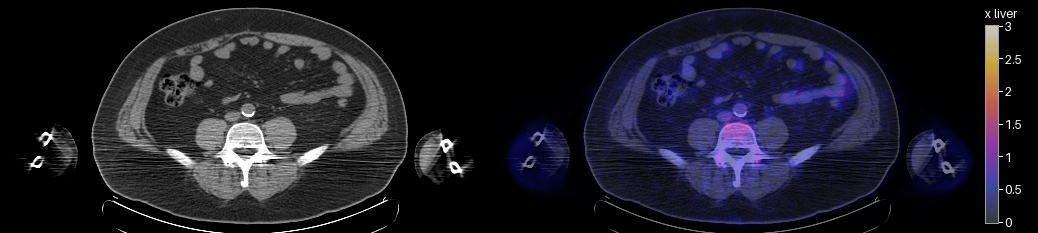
PET/CT with FDG, axial slice; left: CT; right: fused PET/CT.
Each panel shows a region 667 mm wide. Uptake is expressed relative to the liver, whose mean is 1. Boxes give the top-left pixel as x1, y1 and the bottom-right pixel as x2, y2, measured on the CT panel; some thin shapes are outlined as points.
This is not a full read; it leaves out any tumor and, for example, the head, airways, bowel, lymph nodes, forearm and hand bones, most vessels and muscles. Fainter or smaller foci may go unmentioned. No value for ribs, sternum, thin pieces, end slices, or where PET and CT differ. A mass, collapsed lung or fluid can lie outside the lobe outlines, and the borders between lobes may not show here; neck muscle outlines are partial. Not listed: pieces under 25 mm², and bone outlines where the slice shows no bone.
Level of the iliac crests.
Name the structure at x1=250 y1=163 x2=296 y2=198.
Left deep back muscles, mean uptake 0.3 times the liver's.
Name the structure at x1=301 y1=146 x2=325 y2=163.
Left ilium.
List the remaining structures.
Right deep back muscles: x1=195 y1=162 x2=241 y2=197; mean uptake 0.3 times the liver's
Aorta: x1=243 y1=104 x2=254 y2=116
Left psoas: x1=265 y1=118 x2=294 y2=148; mean uptake 0.3 times the liver's
Inferior vena cava: x1=225 y1=111 x2=239 y2=120
Right psoas: x1=198 y1=119 x2=225 y2=149; mean uptake 0.3 times the liver's
Vertebra: outline 240,123 255,125 262,134 267,150 277,157 261,161 254,160 247,170 246,186 241,183 244,174 238,162 233,160 230,165 227,162 226,164 221,157 216,156 224,147 231,127; mean uptake 0.9 times the liver's
Right ilium: x1=168 y1=150 x2=186 y2=159